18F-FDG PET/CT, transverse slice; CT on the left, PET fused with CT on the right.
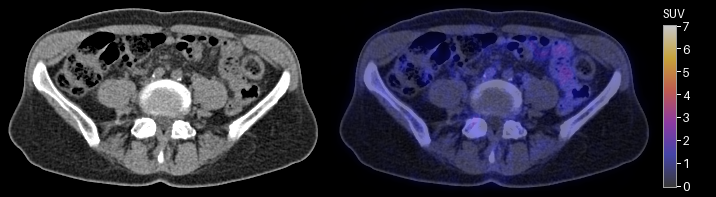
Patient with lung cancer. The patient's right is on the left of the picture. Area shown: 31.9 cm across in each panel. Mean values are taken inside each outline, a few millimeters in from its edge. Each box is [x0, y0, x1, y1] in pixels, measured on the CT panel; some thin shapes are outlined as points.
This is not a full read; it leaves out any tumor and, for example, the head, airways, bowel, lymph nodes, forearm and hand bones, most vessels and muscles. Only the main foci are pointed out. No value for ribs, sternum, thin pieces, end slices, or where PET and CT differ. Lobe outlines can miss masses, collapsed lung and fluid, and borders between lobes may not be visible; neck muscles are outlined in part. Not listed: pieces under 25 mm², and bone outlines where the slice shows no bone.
Level of the iliac crests.
Left common iliac artery at [171, 70, 183, 79]. Right common iliac artery: [153, 68, 164, 76]. The left deep back muscles are at [168, 136, 224, 172], SUVmean 0.7. Right deep back muscles [102, 134, 157, 172]: SUVmean 0.6. Right gluteus medius at outline 45,97 55,100 66,110 77,122 78,129 71,129 48,106. Left psoas, [191, 77, 224, 110], SUVmean 0.7. The right psoas is at [98, 79, 134, 110], SUVmean 0.6. Left ilium, outline 285,70 289,73 289,84 277,101 238,138 228,138 230,125 264,99, SUVmean 0.9. The right ilium is at outline 39,60 46,67 55,89 94,122 97,146 88,144 76,119 57,99 33,83 33,70, SUVmean 1.1. The vertebrae (parts of two levels) are at outline 159,80 172,80 183,85 189,91 187,106 185,106 181,94 170,87 158,86 145,92 151,84 and [131, 117, 155, 136] and [173, 120, 195, 136] and [141, 127, 155, 136] and [171, 128, 186, 138] and [158, 153, 161, 161].